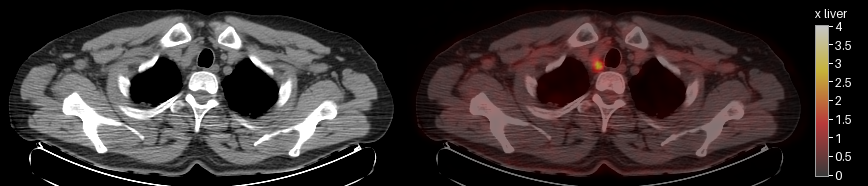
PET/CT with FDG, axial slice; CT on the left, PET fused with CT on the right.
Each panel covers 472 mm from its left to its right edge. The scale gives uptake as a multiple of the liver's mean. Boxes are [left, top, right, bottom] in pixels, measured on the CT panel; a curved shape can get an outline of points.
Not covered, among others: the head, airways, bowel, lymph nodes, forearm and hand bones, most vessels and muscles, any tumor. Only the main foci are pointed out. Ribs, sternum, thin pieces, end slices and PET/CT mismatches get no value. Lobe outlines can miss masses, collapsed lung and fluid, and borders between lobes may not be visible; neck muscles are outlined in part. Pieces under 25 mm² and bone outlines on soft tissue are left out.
Level of the thoracic inlet.
Left upper lobe, [223, 60, 277, 116], mean uptake 0.2 times the liver's. Right upper lobe, [132, 59, 181, 103], mean uptake 0.3 times the liver's. The left deep back muscles are at [203, 110, 228, 135], mean uptake 0.3 times the liver's. Right deep back muscles [166, 106, 193, 134]: mean uptake 0.4 times the liver's. The left clavicle is at [218, 27, 241, 48], mean uptake 0.2 times the liver's. Right clavicle [160, 24, 189, 47]: mean uptake 0.3 times the liver's. Left scapula, outline 326,100 332,101 336,106 335,116 322,119 315,125 312,135 303,143 297,155 289,153 298,139 295,129 279,132 256,144 267,133 300,123, mean uptake 0.3 times the liver's. The right scapula is at outline 74,93 104,118 116,120 135,131 122,125 99,125 97,134 106,149 99,152 86,135 82,119 63,111 65,99, mean uptake 0.4 times the liver's. Vertebrae (parts of two levels) [188, 72, 217, 93] and [187, 95, 192, 98] and outline 186,98 193,99 200,105 204,105 210,100 217,103 203,114 197,131 195,130 195,114 and [170, 101, 182, 111]: mean uptake 0.6 times the liver's. Right ribs at [139, 56, 156, 71] and [119, 76, 129, 96] and outline 177,95 179,96 168,107 146,118 134,117 123,108 149,110. Left ribs at [251, 56, 271, 75] and [277, 81, 289, 106] and [238, 119, 256, 128].
There is a focus of increased uptake in the lower neck or upper chest, near the midline, next to the spine (peak uptake 2.9 times the liver's mean), at [187, 60, 195, 71].